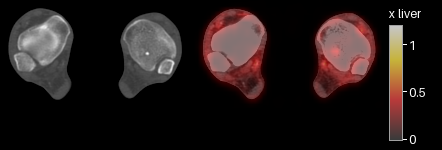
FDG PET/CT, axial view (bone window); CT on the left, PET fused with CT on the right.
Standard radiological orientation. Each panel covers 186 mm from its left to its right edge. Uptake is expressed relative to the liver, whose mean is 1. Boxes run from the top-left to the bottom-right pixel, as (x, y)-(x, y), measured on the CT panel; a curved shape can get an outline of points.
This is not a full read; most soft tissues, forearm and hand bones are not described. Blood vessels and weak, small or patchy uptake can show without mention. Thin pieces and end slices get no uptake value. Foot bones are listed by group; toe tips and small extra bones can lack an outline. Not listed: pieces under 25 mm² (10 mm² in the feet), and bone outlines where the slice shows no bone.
Ankle or foot level.
The left fibula is at (157, 58)-(174, 74), mean uptake 0.2 times the liver's. Right fibula, (13, 51)-(36, 71), mean uptake 0.1 times the liver's. The left tibia is at (124, 19)-(175, 70), mean uptake 0.1 times the liver's. The right tibia is at (17, 15)-(69, 65), mean uptake 0.1 times the liver's.